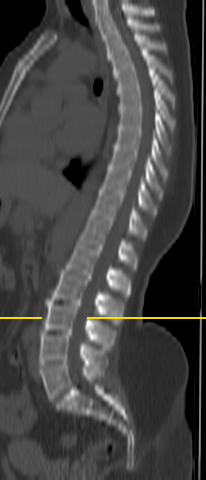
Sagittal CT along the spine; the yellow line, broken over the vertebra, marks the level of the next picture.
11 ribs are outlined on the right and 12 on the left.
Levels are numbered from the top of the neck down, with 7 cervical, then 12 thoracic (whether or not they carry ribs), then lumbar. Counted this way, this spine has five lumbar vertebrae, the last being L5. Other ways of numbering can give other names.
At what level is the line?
The slice is at L3.
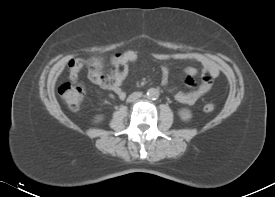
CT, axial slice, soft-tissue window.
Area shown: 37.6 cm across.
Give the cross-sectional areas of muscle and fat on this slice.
Subcutaneous fat: 342 cm²
Skeletal muscle: 120 cm², mean density -7 HU
Visceral fat: 116 cm²